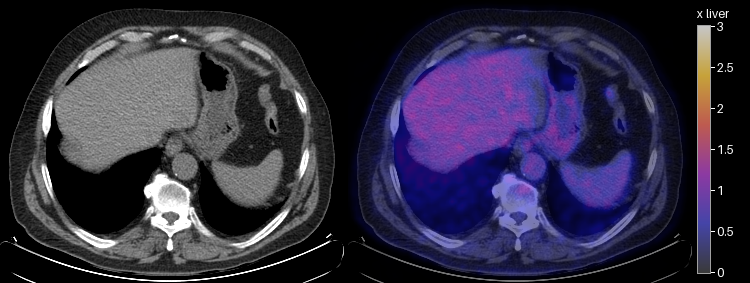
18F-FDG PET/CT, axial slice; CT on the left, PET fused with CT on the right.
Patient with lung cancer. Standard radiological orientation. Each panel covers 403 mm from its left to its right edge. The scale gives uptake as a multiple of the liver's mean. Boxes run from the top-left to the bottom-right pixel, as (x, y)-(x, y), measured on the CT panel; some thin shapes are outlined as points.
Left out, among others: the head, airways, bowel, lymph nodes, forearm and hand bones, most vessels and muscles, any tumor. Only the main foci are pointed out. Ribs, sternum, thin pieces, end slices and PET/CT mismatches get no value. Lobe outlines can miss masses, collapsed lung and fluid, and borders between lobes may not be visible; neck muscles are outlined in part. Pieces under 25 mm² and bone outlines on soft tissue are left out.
Lower chest and upper abdomen.
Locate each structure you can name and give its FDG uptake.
| Structure | Location | Uptake |
|---|---|---|
| liver | (55, 47)-(197, 170) | here 0.9 times the whole liver's mean |
| left lower lobe | outline (201, 166) (208, 172) (222, 196) (243, 210) (259, 211) (281, 205) (264, 224) (249, 233) (233, 235) (221, 232) (203, 214) (200, 198) | mean uptake 0.4 times the liver's |
| right lower lobe | (47, 116)-(160, 233) | mean uptake 0.5 times the liver's |
| spleen | (211, 149)-(282, 203) | mean uptake 0.7 times the liver's |
| stomach | (192, 51)-(238, 159) | mean uptake 0.7 times the liver's |
| aorta | (171, 153)-(197, 179) | mean uptake 0.8 times the liver's |
| inferior vena cava | (134, 131)-(161, 148) | mean uptake 1.0 times the liver's |
| left deep back muscles | (175, 232)-(216, 257) | mean uptake 0.3 times the liver's |
| right deep back muscles | (120, 231)-(164, 256) | mean uptake 0.3 times the liver's |
| vertebrae (parts of three levels) | (152, 178)-(189, 223) and (151, 220)-(189, 236) and (167, 239)-(171, 249) | mean uptake 0.6 times the liver's |
| right ribs | (43, 98)-(51, 135) and (42, 166)-(52, 197) and (148, 207)-(152, 214) and outline (78, 229) (95, 238) (117, 242) (107, 247) (100, 247) (78, 235) (76, 233) | - |
| left ribs | (295, 92)-(306, 112) and (299, 150)-(307, 176) and (190, 208)-(206, 232) and outline (286, 210) (287, 213) (283, 219) (260, 239) (244, 247) (233, 245) (251, 239) | - |